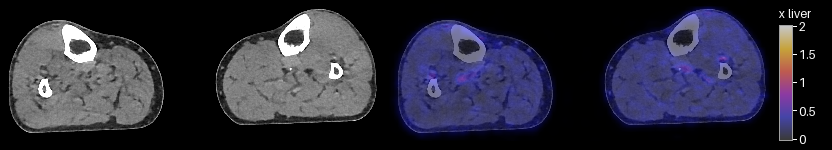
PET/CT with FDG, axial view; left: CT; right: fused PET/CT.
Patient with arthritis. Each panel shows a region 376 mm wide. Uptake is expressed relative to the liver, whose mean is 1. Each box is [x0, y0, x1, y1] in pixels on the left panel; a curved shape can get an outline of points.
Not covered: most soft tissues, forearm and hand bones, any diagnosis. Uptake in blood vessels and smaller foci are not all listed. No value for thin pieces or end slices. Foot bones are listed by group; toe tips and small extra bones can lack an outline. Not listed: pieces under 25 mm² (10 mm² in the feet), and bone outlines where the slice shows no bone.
Lower legs.
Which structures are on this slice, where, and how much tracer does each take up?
Left fibula: [329, 62, 342, 79]. The right fibula is at [39, 79, 52, 98]. Left tibia, [279, 14, 310, 56], mean uptake 0.1 times the liver's. Right tibia, [62, 23, 96, 62], mean uptake 0.1 times the liver's.